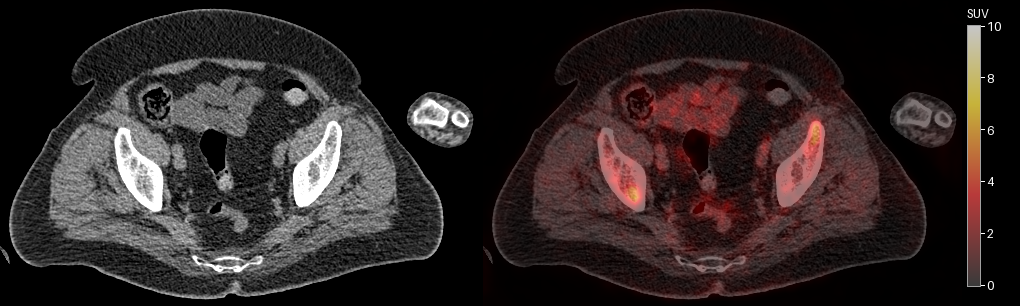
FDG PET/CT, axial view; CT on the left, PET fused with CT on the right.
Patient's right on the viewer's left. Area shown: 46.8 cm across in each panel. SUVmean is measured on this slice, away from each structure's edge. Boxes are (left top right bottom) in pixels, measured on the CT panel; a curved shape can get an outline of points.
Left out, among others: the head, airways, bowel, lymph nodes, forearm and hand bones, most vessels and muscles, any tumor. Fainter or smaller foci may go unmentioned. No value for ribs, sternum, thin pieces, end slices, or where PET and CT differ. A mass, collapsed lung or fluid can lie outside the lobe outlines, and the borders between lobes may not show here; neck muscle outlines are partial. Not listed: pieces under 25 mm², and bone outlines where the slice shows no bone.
Pelvic level.
The left iliac artery is at (278 142 287 150). Right external iliac artery: (173 143 181 153). The left external iliac vein is at (273 148 284 167). The right external iliac vein is at (173 154 186 168). Left gluteus maximus, outline 368,213 386,214 387,224 377,232 330,242 286,267 273,267 268,262 282,246 300,239 319,225, SUVmean 0.6. Right gluteus maximus outline 58,205 155,231 183,249 192,267 187,272 179,272 157,256 123,242 67,235 54,216: SUVmean 0.5. Left gluteus medius (321 131 392 218): SUVmean 0.9. Right gluteus medius (53 140 109 212): SUVmean 0.8. Left gluteus minimus, outline 352,126 363,131 357,168 334,195 324,196 341,167 345,132, SUVmean 0.8. Right gluteus minimus, outline 98,131 107,137 110,167 126,186 132,201 111,190 91,164 90,139, SUVmean 0.8. The left iliopsoas is at (287 106 340 159), SUVmean 0.8. Right iliopsoas, (110 114 167 162), SUVmean 1.0. Left ilium (293 122 341 205): SUVmean 2.0 outside the focus. Right ilium (114 128 163 210): SUVmean 2.2 outside the focus. Sacrum (193 256 261 272): SUVmean 0.6.
Focal uptake in the right ilium, at (143 185 156 202): peak SUV 6.1 in this picture. Focal uptake in the left ilium, at (327 123 336 145): peak SUV 5.5 in this picture.